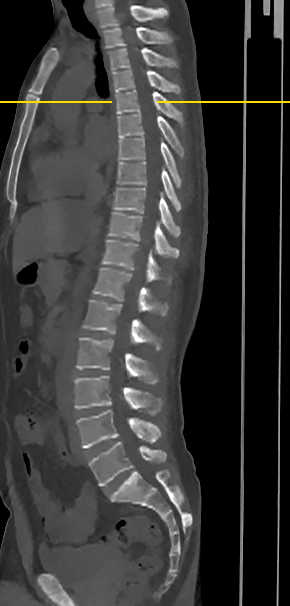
The yellow line on this side view shows where the following axial slice lies.
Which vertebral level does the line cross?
The line crosses the T5 vertebral body.
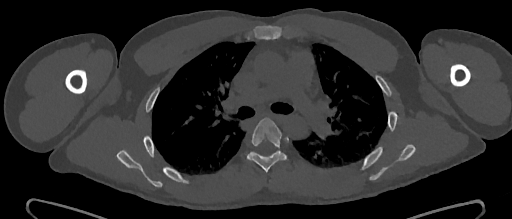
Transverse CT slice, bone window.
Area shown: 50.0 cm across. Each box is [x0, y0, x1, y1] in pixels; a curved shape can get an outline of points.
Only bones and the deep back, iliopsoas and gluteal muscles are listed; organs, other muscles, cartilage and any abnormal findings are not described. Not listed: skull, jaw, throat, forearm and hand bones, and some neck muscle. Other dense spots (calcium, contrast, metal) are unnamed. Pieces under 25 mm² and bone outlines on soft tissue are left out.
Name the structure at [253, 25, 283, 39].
Sternum.
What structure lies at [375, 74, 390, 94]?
Left rib 3.
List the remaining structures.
Right humerus: [64, 68, 86, 93]
Left rib 5: [363, 146, 384, 168]
Right rib 3: [146, 85, 159, 110]
Right paraspinal muscles: [226, 163, 262, 190]
Right rib 4: [143, 135, 153, 156]
Left humerus: [450, 64, 472, 87]
T5: [250, 119, 281, 145] and [247, 153, 284, 173]
Right rib 5: [161, 166, 185, 182]
Left rib 4: [388, 111, 397, 130]
Left scapula: [371, 145, 415, 179]
Left paraspinal muscles: [271, 163, 307, 188]
Right scapula: outline 120,151 126,151 135,162 142,166 143,172 149,179 157,180 162,185 156,187 147,181 139,170 130,169 124,165 116,156